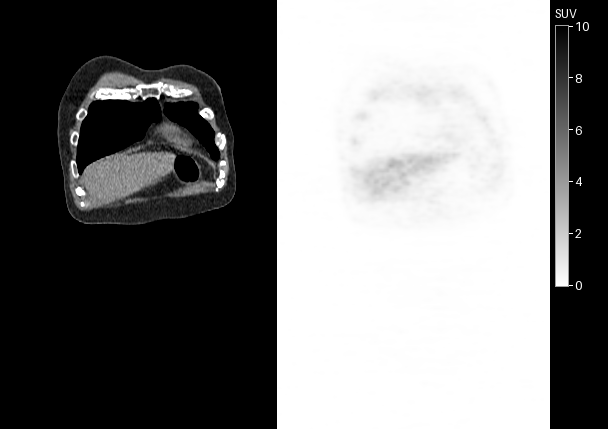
[18F]FDG PET/CT, coronal reformat; left: CT; right: PET, darker meaning more uptake.
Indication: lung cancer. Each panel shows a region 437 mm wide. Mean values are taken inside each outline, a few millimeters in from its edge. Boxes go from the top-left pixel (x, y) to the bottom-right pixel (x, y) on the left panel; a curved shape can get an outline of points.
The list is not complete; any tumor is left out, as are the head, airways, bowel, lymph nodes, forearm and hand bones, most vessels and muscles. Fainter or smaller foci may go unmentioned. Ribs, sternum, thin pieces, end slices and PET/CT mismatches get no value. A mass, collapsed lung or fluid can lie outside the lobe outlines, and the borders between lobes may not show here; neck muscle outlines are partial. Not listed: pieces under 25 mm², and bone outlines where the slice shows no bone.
The plane lies in the front part of the trunk.
| Structure | Location | Uptake |
|---|---|---|
| liver | (82, 152) to (175, 205) | SUVmean 1.6 |
| right lower lobe | (77, 163) to (83, 171) | - |
| right middle lobe | (77, 103) to (158, 164) | SUVmean 0.2 |
| left upper lobe | outline (177, 103) (193, 103) (196, 105) (195, 111) (197, 115) (212, 129) (212, 140) (218, 152) (216, 158) (211, 156) (208, 148) (202, 141) (198, 140) (193, 132) (177, 121) (173, 121) (164, 113) (166, 105) (176, 105) | SUVmean 0.3 |
| right upper lobe | outline (147, 99) (154, 99) (158, 105) (158, 110) (156, 108) (148, 108) (147, 106) (139, 106) (138, 104) (95, 102) (126, 101) (127, 103) (144, 103) | - |
| stomach | (173, 155) to (199, 183) | SUVmean 0.3 |
| right ventricle | (161, 124) to (188, 145) | - |
| sternum | (137, 82) to (161, 98) | - |
| right ribs | (89, 92) to (95, 96) and (76, 109) to (85, 119) and (70, 133) to (78, 143) and (71, 161) to (78, 175) and (76, 187) to (83, 194) | - |
| left rib | (222, 135) to (224, 143) | - |